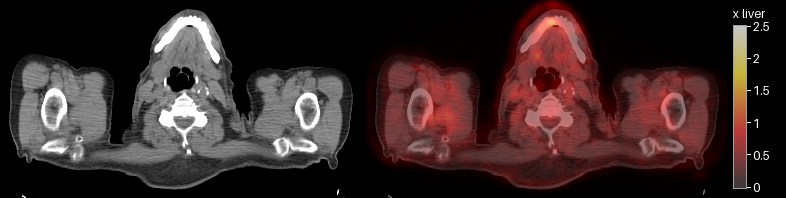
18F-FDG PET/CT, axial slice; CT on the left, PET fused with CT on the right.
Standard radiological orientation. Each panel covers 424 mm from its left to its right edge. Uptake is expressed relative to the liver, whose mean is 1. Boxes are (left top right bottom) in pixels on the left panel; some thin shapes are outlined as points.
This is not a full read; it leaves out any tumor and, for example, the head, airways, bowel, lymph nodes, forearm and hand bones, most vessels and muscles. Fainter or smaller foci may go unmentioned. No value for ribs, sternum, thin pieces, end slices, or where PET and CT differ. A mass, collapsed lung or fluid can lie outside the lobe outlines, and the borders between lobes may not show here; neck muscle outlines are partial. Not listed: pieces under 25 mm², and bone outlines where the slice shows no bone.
Level of the middle cervical spine.
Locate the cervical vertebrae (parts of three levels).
At (175 95 191 105) and (159 104 206 126) and (177 127 190 139) and (183 140 186 146).
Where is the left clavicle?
At (275 139 288 154).
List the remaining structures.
Left scapula: (289 132 315 151)
Left deep back muscles (part): (191 134 203 148)
Left humerus: (296 92 318 129); mean uptake 0.3 times the liver's
Right humerus: (41 88 66 133); mean uptake 0.4 times the liver's
Right deep back muscles (part): (158 138 173 149)
Right scapula: (44 128 66 151)